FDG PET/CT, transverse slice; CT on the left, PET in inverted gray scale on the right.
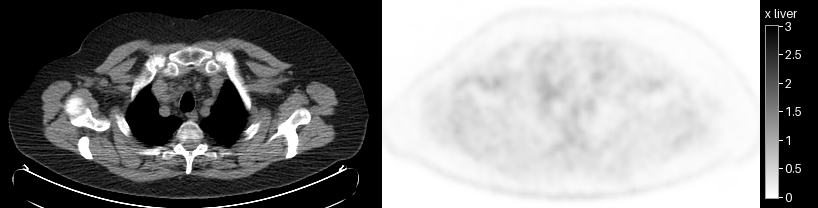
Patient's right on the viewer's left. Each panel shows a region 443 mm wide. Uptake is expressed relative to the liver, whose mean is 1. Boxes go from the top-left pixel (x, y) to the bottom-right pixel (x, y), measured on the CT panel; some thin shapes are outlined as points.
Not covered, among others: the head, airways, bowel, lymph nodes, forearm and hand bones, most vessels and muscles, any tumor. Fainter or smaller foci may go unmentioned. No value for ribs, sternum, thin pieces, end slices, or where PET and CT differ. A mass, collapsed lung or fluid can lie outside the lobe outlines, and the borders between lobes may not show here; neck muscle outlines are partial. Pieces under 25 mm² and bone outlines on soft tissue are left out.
Level of the thoracic inlet.
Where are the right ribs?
Outline (144, 66) (148, 66) (148, 71) (153, 74) (152, 78) (132, 100) (133, 88) (143, 73) and (119, 118) to (129, 135) and (142, 148) to (163, 154).
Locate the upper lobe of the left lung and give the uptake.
At (202, 81) to (246, 145); about 0.2 x liver.
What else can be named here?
Right paraspinal muscles: (158, 155) to (184, 170); about 0.3 x liver
Left clavicle: (206, 59) to (221, 72)
Sternum: (170, 47) to (211, 65)
Vertebrae (parts of two levels): (177, 121) to (202, 139) and (162, 144) to (184, 157) and (193, 144) to (215, 157) and (181, 152) to (195, 172); about 0.6 x liver
Left lobe of the thyroid: (195, 82) to (200, 89)
Right clavicle: (162, 61) to (178, 74)
Right humerus: (65, 96) to (88, 117)
Left ribs: outline (231, 57) (236, 62) (237, 78) (249, 101) (248, 109) (225, 67) and (245, 124) to (257, 139)
Right scapula: (70, 110) to (109, 131) and (78, 137) to (91, 158); about 0.4 x liver
Left paraspinal muscles: (194, 155) to (219, 171); about 0.4 x liver
Upper lobe of the right lung: (126, 85) to (180, 144); about 0.3 x liver
Left scapula: (275, 109) to (310, 157); about 0.4 x liver